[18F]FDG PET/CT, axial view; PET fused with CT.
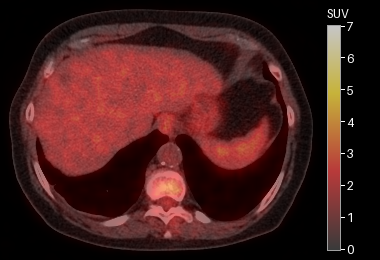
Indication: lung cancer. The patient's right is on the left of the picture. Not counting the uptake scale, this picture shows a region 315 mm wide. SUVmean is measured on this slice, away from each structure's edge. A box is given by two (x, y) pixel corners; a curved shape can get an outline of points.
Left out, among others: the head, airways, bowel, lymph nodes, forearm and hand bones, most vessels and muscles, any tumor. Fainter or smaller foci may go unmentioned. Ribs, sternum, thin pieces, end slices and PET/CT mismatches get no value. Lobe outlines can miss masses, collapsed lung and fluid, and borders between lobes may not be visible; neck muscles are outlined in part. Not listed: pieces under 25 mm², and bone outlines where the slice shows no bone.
Level of the lung bases and upper abdomen.
The liver is at (35, 44)-(222, 174), SUVmean 2.1. Left lower lobe, outline (277, 87) (285, 107) (286, 138) (276, 180) (245, 214) (229, 220) (212, 217) (204, 211) (190, 188) (183, 150) (177, 138) (188, 136) (212, 164) (224, 170) (246, 167) (257, 161) (280, 134) (284, 112) (277, 97), SUVmean 0.5. Right lower lobe, (36, 130)-(166, 215), SUVmean 0.6. The left upper lobe is at (264, 65)-(274, 80). The spleen is at (200, 121)-(266, 167), SUVmean 2.5. Stomach (189, 95)-(219, 135): SUVmean 2.2. Aorta, (157, 142)-(182, 166), SUVmean 1.5. Inferior vena cava at (127, 127)-(142, 138). Left deep back muscles, (172, 219)-(220, 238), SUVmean 1.1. Right deep back muscles (117, 219)-(162, 237): SUVmean 1.0. Vertebra, (147, 170)-(185, 201) and (144, 205)-(192, 221), SUVmean 2.9. Right ribs at (44, 62)-(52, 77) and (26, 104)-(32, 121) and (35, 164)-(54, 198) and (103, 216)-(128, 225). Left ribs: (269, 65)-(280, 80) and (287, 107)-(293, 126) and (257, 173)-(282, 212) and (195, 212)-(209, 222).